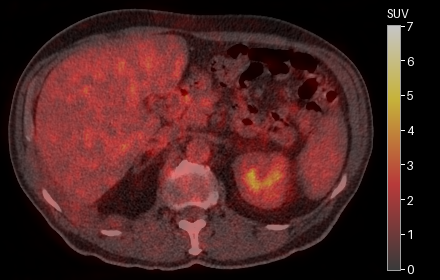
PET/CT with FDG, axial slice; fused image.
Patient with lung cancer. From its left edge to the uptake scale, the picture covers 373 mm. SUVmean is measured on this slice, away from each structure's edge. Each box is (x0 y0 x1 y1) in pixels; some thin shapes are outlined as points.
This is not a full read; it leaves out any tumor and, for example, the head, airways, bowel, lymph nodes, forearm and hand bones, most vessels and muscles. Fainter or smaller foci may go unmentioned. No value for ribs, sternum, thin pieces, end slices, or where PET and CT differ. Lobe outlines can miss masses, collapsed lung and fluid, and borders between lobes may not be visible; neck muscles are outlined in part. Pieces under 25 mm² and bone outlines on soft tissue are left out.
The slice passes through the abdomen.
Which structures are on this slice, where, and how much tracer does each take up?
Right adrenal gland at (135 143 164 163) and (134 166 144 171). The left kidney is at (232 152 288 208), SUVmean about 2.5. Liver, (35 35 188 205), SUVmean about 1.8. Pancreas, (180 90 216 126), SUVmean about 1.9. Spleen (299 118 347 199): SUVmean about 1.6. Stomach, (183 70 210 96), SUVmean about 1.4. The aorta is at (186 138 210 162), SUVmean about 1.8. Inferior vena cava, (154 126 179 143), SUVmean about 1.7. Left deep back muscles, (202 221 273 256), SUVmean about 0.6. The right deep back muscles are at (120 226 187 257), SUVmean about 0.7. The vertebrae (parts of two levels) are at (169 161 208 179) and (198 197 214 208) and (178 220 205 254). The right ribs are at (43 189 59 209) and (101 230 119 234). Left ribs at (331 173 345 197) and (267 224 288 229).
Increased uptake in or close to the left kidney lies at (248 171 256 187); peak SUV 4.7 in this picture.